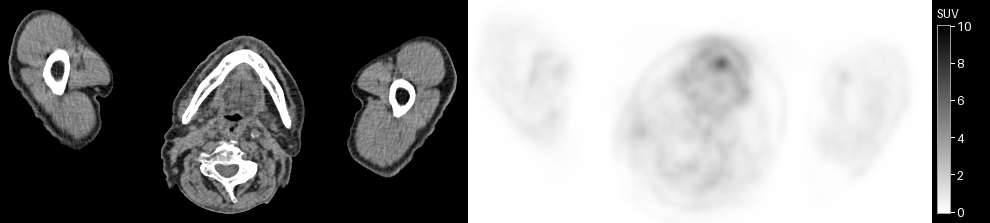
[18F]FDG PET/CT, axial view; CT on the left, PET in inverted gray scale on the right.
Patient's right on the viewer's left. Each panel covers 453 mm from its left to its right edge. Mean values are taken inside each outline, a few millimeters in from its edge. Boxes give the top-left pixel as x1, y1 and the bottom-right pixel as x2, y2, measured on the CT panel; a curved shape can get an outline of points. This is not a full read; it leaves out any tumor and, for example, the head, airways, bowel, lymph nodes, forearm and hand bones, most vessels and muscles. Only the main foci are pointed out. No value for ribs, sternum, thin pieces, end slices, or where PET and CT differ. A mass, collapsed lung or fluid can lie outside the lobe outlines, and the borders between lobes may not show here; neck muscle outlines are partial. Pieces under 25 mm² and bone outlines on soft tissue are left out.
Level of the upper cervical spine.
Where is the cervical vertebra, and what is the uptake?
Outline 224,143 243,152 240,157 244,162 256,165 252,176 233,186 235,199 231,199 230,192 218,179 202,173 202,162 197,159 201,154 212,154; SUVmean 1.3.
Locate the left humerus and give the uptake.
At x1=390 y1=79 x2=414 y2=117; SUVmean 0.8.
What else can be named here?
Right humerus: x1=44 y1=49 x2=69 y2=95; SUVmean 0.6
Focal uptake at the level of the upper neck, over 4 cm in front of the spine, at x1=232 y1=48 x2=268 y2=75: peak SUV 6.0 in this picture.